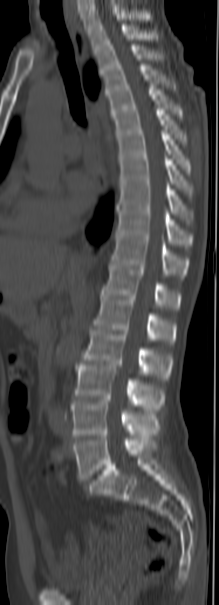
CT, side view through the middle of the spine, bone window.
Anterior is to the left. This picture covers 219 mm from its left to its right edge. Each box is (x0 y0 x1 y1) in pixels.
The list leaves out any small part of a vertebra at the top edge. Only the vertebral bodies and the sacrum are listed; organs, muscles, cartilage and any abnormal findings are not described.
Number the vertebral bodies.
Vertebral bodies, top to bottom:
C7: (77 0 94 9) (only partly shown)
T1: (83 10 100 29)
T2: (89 30 108 46)
T3: (96 49 116 69)
T4: (103 68 127 89)
T5: (109 90 134 109)
T6: (116 110 140 134)
T7: (118 135 145 154)
T8: (121 158 148 179)
T9: (121 185 150 209)
T10: (117 210 150 234)
T11: (115 240 147 264)
T12: (105 270 141 294)
L1: (97 300 133 329)
L2: (88 335 124 361)
L3: (76 365 115 394)
L4: (73 405 107 434)
L5: (75 440 109 479)
Sacrum and coccyx: (89 460 191 584)